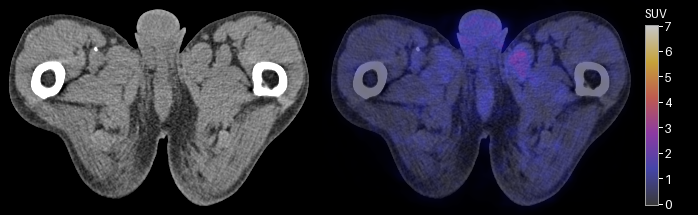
18F-FDG PET/CT, transverse slice; CT on the left, PET fused with CT on the right.
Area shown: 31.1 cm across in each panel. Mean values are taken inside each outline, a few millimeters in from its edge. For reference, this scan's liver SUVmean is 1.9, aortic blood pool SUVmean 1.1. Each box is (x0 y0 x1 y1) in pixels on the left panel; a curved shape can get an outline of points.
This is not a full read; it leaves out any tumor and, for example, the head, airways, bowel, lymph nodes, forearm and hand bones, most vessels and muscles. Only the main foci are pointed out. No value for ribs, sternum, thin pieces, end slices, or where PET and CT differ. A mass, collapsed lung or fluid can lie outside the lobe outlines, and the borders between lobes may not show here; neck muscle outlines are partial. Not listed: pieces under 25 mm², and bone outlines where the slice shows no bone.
Level of the upper thighs, below the pelvic bones.
The left gluteus maximus is at outline 267,106 276,107 276,119 256,148 229,179 222,182 213,179 210,176 213,161 229,148 250,113, SUVmean about 0.6. Right gluteus maximus (53 110 79 142): SUVmean about 0.4. Left femur, (252 61 287 96), SUVmean about 0.3. Right femur, (31 61 64 98), SUVmean about 0.4.